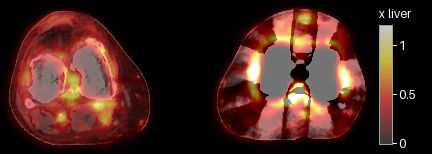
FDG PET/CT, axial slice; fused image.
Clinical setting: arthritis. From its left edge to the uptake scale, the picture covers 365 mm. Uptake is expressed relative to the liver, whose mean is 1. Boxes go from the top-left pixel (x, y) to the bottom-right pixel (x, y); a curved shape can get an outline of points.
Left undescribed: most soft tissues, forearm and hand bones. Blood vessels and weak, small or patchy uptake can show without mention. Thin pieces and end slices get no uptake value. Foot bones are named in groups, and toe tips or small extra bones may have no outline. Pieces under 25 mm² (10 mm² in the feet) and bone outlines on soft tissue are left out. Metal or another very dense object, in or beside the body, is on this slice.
Level of the knees.
| Structure | Location | Uptake |
|---|---|---|
| left femur | (246, 25) to (358, 107) | mean uptake 0.0 times the liver's away from the foci |
| right femur | (28, 38) to (115, 103) | mean uptake 0.2 times the liver's |
| left patella | (319, 19) to (333, 30) | - |
A focus of increased uptake lies at the edge of the left femur, at (247, 51) to (259, 97); peak above 1.2 times the liver's mean, the top of the scale. A focus of increased uptake lies in the left knee region, next to the left femur, at (276, 83) to (320, 110); peak above 1.2 times the liver's mean, the top of the scale. Focal uptake at the edge of the left femur, at (339, 66) to (350, 95): peak above 1.2 times the liver's mean, the top of the scale. A focus of increased uptake lies at the edge of the left femur, at (271, 36) to (303, 43); peak uptake 1.1 times the liver's mean. Focal uptake in the right knee region, next to the right femur, at (93, 102) to (105, 109): peak uptake 1.1 times the liver's mean. A blood vessel, other physiologic uptake, inflammation or a lesion can look like this.